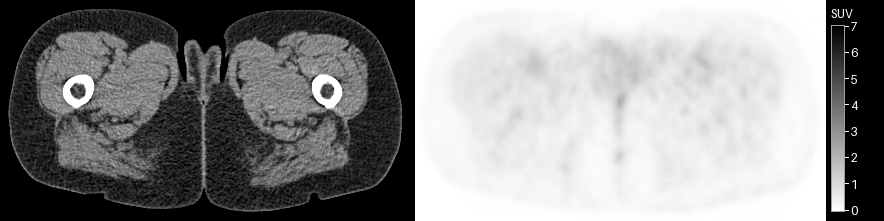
[18F]FDG PET/CT, axial slice; left: CT; right: PET, darker meaning more uptake.
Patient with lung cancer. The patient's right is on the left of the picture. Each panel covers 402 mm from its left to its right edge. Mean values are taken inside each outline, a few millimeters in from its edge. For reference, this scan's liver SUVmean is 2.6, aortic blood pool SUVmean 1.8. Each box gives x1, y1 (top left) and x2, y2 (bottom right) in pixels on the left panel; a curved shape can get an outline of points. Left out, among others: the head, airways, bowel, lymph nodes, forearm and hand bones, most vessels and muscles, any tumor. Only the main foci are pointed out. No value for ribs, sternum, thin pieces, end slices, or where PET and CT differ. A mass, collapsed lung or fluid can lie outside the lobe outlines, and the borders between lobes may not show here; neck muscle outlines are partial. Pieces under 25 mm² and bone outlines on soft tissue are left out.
Level of the upper thighs, below the pelvic bones.
Structures:
Left gluteus maximus: x1=270 y1=121 x2=341 y2=177; SUVmean about 0.5
Right gluteus maximus: x1=59 y1=123 x2=138 y2=173; SUVmean about 0.5
Left femur: x1=312 y1=74 x2=341 y2=108; SUVmean about 0.8
Right femur: x1=63 y1=74 x2=93 y2=107; SUVmean about 0.8